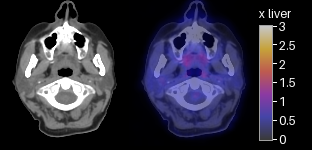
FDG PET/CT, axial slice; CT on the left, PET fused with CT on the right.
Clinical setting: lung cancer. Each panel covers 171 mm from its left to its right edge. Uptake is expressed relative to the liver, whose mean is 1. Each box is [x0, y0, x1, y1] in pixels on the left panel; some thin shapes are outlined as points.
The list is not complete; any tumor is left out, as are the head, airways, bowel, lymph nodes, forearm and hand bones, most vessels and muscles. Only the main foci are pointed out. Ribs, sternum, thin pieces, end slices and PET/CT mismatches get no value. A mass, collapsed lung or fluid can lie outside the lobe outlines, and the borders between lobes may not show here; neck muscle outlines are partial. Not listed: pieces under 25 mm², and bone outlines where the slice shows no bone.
Level of the upper cervical spine.
[{"structure": "cervical vertebrae (parts of two levels)", "location": "outline 58,80 62,80 53,99 59,104 70,105 79,98 69,80 89,86 94,92 89,93 76,106 65,110 60,109 51,104 45,96 37,93 40,88 and [61, 80, 69, 88]", "uptake": "mean uptake 0.4 times the liver's"}]